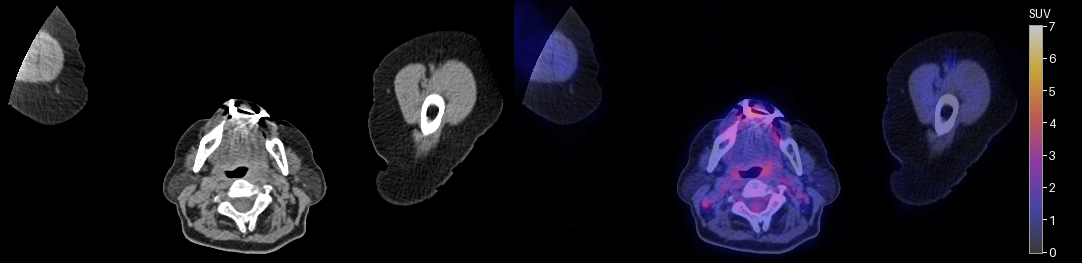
[18F]FDG PET/CT, transverse slice; left: CT; right: fused PET/CT.
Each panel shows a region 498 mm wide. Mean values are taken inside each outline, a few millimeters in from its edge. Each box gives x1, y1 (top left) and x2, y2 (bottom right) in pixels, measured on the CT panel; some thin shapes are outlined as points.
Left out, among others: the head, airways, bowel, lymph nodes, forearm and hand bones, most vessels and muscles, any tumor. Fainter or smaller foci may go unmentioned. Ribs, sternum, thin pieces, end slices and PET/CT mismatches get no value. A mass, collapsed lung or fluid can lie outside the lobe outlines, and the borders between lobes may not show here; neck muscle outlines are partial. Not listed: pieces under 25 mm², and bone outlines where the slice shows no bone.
Level of the upper cervical spine.
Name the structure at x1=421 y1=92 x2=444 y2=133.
Left humerus, SUVmean 0.7.
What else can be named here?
Cervical vertebrae (parts of two levels): x1=229 y1=181 x2=257 y2=197 and outline 264,185 271,187 267,194 270,201 257,214 253,229 249,229 248,221 243,222 243,232 233,218 221,213 221,208 228,202 238,213 247,213 254,207 258,194 266,193 and x1=218 y1=202 x2=225 y2=212; SUVmean 2.1
Focal uptake at the level of the upper neck, over 4 cm in front of the spine, near the midline, at x1=234 y1=109 x2=244 y2=116: peak SUV 3.7 in this picture.